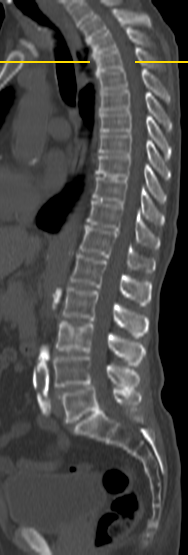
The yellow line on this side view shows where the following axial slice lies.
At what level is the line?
The line crosses the T4 vertebral body.
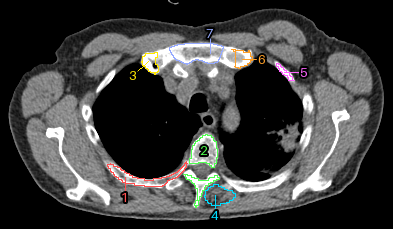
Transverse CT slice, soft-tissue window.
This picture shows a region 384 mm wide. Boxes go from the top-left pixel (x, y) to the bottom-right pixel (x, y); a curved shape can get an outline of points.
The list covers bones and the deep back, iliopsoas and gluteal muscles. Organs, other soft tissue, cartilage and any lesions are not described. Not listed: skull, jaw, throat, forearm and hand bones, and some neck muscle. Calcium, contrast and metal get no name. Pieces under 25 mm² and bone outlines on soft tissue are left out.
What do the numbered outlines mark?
1: right 5th rib
2: T4 vertebra
3: right 1st rib
4: left deep back muscles
5: left 2nd rib
6: left 1st rib
7: sternum
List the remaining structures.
Part of T5: (166, 180) to (181, 188) and (185, 171) to (194, 176)
Left 3rd rib: (304, 95) to (312, 111)
Left 4th rib: (299, 127) to (309, 149)
Left 5th rib: (227, 173) to (286, 190)
Right 2nd rib: (96, 72) to (113, 92)
Right 3rd rib: (82, 106) to (90, 120)
Right 4th rib: (87, 126) to (98, 143)
Left clavicle: (208, 67) to (217, 76)
Right clavicle: (173, 63) to (187, 76)
Left scapula: outline (340, 110) (345, 110) (348, 118) (338, 124) (337, 141) (320, 169) (321, 177) (329, 184) (317, 190) (308, 188) (294, 198) (294, 188) (318, 167) (329, 152) (336, 135) (332, 114)
Right scapula: outline (57, 127) (63, 130) (61, 150) (68, 163) (83, 179) (107, 192) (108, 203) (91, 190) (78, 199) (68, 196) (68, 190) (77, 185) (77, 179) (59, 152) (58, 140) (46, 134) (48, 128)
Right deep back muscles: (164, 184) to (193, 203)